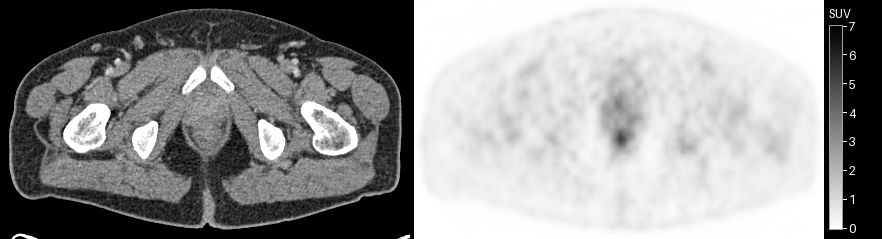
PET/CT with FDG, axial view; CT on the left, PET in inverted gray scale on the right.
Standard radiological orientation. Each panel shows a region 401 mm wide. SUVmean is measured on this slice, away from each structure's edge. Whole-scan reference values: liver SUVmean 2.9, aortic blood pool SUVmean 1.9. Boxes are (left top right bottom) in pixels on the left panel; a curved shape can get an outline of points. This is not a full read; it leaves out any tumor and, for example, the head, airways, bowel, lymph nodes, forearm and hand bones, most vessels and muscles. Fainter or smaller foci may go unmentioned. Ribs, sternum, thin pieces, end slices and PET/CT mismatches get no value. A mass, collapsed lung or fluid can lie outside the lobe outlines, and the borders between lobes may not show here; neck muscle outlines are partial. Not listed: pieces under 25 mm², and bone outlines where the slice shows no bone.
Pelvis.
The left gluteus maximus is at (227 156 370 203), SUVmean 0.6. Right gluteus maximus (47 156 186 199): SUVmean 0.6. Left iliopsoas (303 73 330 99): SUVmean 0.8. The right iliopsoas is at (87 79 111 101), SUVmean 0.9. The left ischium is at (258 119 283 159), SUVmean 1.6. The left pubic bone is at (211 65 233 93), SUVmean 1.6. Right ischium (132 122 157 158): SUVmean 1.2. Right pubic body at (183 67 205 93). The left femur is at (301 101 357 154), SUVmean 1.1. The right femur is at (63 104 109 152), SUVmean 1.2.
Further areas of uptake in the abdomen or pelvis: (203 133 210 143); peak SUV 5.5 in this picture.